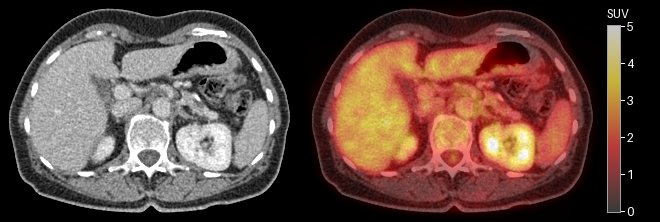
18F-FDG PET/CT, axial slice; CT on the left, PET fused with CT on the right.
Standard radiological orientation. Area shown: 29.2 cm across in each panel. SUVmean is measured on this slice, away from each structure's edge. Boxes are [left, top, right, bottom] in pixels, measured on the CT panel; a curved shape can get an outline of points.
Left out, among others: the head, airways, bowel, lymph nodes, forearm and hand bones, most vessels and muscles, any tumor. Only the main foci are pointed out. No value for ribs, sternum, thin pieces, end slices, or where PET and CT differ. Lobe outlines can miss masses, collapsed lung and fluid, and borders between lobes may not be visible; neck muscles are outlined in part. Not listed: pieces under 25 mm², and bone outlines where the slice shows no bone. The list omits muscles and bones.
Abdomen.
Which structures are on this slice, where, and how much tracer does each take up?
Anatomy and uptake:
- Left adrenal gland: [176, 107, 189, 118]
- Gallbladder: [92, 76, 106, 95]
- Left kidney: [176, 122, 231, 171]; SUVmean 3.8
- Right kidney: [92, 135, 114, 161]; SUVmean 3.0
- Liver: [30, 41, 191, 171]; SUVmean 2.9
- Pancreas: [181, 90, 195, 109]
- Spleen: [235, 99, 268, 167]; SUVmean 2.1
- Stomach: [175, 39, 237, 75]; SUVmean 1.2
- Aorta: [152, 98, 169, 117]; SUVmean 2.5
- Inferior vena cava: [112, 98, 140, 117]; SUVmean 2.3
- Portal and splenic vein: [113, 85, 131, 98] and [199, 110, 217, 118]
Increased uptake in or close to the left kidney lies at [185, 138, 194, 151], [215, 149, 225, 159] and [217, 133, 223, 141]; highest among them: peak above SUV 5, the top of the scale.